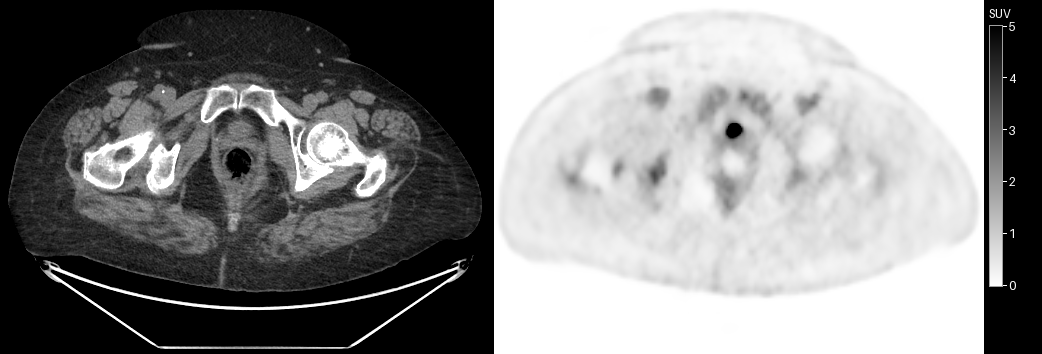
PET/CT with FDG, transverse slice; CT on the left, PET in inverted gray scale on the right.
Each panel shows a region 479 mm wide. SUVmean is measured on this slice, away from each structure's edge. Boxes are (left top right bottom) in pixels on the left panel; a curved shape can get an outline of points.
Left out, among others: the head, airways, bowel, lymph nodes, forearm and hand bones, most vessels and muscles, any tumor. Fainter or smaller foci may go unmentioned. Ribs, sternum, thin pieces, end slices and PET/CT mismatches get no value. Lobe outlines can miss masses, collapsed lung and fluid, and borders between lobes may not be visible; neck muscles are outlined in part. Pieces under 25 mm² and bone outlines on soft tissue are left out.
The slice passes through the pelvis.
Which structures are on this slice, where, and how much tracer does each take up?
Outlined structures:
Urinary bladder: (240 121 249 126)
Left femoral artery: (317 91 328 102)
Right femoral artery: (154 86 163 96)
Left femoral vein: (302 94 317 110)
Right femoral vein: (164 90 174 99)
Left gluteus maximus: (260 200 387 260); SUVmean 0.6
Right gluteus maximus: (81 193 211 253); SUVmean 0.7
Left iliopsoas: (321 101 357 136); SUVmean 0.7
Right iliopsoas: (120 100 153 130); SUVmean 0.8
Left hip bone: outline 252,85 271,90 276,101 290,115 304,122 305,128 299,140 301,151 327,164 332,170 330,172 305,189 295,190 297,171 285,121 271,125 254,110 239,106 241,92; SUVmean 1.6
Right acetabulum and ischium: (147 144 179 192); SUVmean 2.3
Right pubic bone: (201 86 236 123); SUVmean 1.9
Left femur: (307 122 385 195); SUVmean 0.6
Right femur: (83 129 155 189); SUVmean 0.7